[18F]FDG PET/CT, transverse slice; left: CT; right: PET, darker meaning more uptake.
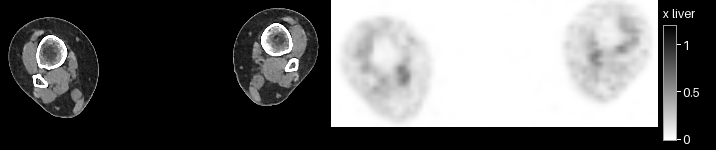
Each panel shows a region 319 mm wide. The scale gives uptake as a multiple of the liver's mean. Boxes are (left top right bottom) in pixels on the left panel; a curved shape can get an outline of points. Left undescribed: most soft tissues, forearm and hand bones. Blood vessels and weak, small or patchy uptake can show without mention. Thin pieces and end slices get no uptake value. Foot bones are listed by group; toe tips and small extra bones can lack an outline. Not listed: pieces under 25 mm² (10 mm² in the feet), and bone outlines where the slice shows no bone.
The slice passes through the lower legs.
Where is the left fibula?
At (285 57 298 71).
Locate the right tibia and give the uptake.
At (37 35 66 68); about 0.1 x liver.
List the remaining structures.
Right fibula: (32 74 46 87)
Left tibia: (261 23 292 56); about 0.1 x liver